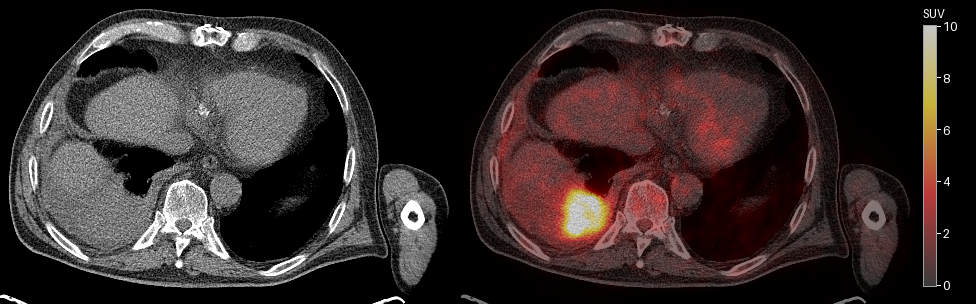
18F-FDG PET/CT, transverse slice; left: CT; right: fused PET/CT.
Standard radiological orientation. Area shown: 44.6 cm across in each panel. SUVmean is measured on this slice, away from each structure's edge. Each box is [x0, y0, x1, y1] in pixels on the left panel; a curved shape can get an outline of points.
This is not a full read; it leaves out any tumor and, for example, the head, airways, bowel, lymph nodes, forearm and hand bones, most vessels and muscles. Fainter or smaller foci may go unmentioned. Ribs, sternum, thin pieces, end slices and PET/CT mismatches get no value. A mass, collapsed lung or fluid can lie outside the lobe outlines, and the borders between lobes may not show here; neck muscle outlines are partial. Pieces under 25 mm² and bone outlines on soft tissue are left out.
Level of the lung bases and upper abdomen.
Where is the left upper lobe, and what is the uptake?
At [291, 83, 346, 167] and [298, 57, 317, 71]; SUVmean about 0.2.
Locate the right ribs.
At [77, 38, 101, 62] and [40, 103, 52, 131] and [29, 159, 37, 190] and outline 158,213 162,215 163,220 149,245 133,249 138,240 153,224 and outline 47,225 52,226 64,239 77,246 88,259 73,255 71,251 63,247 53,238.
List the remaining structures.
Left humerus: [401, 200, 424, 230]; SUVmean about 0.4
Sternum: [194, 26, 227, 45]
Vertebrae (parts of two levels): [163, 180, 206, 238] and [175, 237, 189, 255]; SUVmean about 2.3
Inferior vena cava: [150, 129, 193, 154]; SUVmean about 1.2
Liver: [86, 75, 176, 142] and [52, 142, 105, 187]; SUVmean about 1.5
Left ventricle: [243, 94, 302, 144]; SUVmean about 1.0
Left deep back muscles: [184, 245, 234, 273]; SUVmean about 0.7
Right lower lobe: [97, 145, 173, 192]; SUVmean about 0.8
Right ventricle: [200, 68, 288, 119]; SUVmean about 1.2
Left ribs: outline 320,66 330,72 339,83 345,94 348,110 343,110 341,107 334,88 and [344, 148, 354, 184] and [329, 205, 343, 233] and outline 208,218 211,220 216,237 228,255 227,258 213,251 212,243 202,228 and outline 298,256 303,256 302,261 277,275 263,275 260,273
Right atrium: [184, 105, 205, 131]
Left lower lobe: [220, 157, 343, 261]; SUVmean about 0.7
Right middle lobe: [78, 46, 154, 74]
Myocardium: [223, 85, 308, 162]; SUVmean about 1.5
Aorta: [210, 174, 240, 205]; SUVmean about 1.4
Right deep back muscles: [127, 240, 174, 265]; SUVmean about 0.7
A focus of increased uptake lies in the lower chest or upper abdomen, right of the midline, at [98, 187, 152, 239]; peak over SUV 10, where the scale ends.